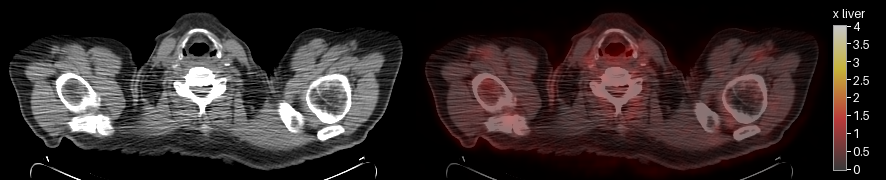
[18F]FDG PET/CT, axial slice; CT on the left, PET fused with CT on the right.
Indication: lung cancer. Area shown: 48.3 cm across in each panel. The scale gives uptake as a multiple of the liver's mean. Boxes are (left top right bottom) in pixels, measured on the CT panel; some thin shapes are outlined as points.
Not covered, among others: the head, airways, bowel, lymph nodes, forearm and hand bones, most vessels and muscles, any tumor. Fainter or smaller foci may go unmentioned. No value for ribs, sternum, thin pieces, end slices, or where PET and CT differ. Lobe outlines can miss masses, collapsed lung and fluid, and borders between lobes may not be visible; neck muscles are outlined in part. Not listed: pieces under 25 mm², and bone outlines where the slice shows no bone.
Level of the middle cervical spine.
The left paraspinal muscles (part) are at (209 100 229 125), about 0.6 x liver. Right paraspinal muscles (part) (171 101 193 122): about 0.3 x liver. Left clavicle (279 104 304 131): about 0.2 x liver. Right clavicle at (97 115 109 133). The left humerus is at (306 74 350 123), about 0.3 x liver. The right humerus is at (56 73 97 113), about 0.6 x liver. Left scapula: (318 123 343 139). Right scapula (69 110 97 132): about 0.5 x liver. Cervical vertebrae (parts of two levels): (189 67 209 75) and outline 209,72 214,80 224,78 226,81 224,90 207,103 200,114 199,105 190,97 179,94 174,83 184,85 185,76 206,77.